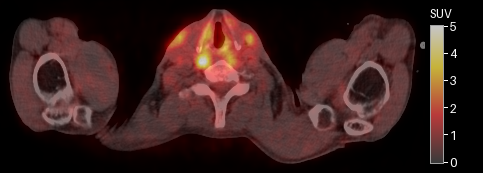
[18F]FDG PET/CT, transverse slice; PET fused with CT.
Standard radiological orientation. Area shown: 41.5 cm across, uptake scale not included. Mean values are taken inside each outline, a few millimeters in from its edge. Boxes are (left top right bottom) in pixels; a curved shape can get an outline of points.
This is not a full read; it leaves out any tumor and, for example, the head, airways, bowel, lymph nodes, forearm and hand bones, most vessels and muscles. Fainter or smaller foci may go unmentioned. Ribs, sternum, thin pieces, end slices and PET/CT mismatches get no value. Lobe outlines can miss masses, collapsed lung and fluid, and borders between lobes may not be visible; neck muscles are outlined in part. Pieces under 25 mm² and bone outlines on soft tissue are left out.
The slice passes through the lower neck.
[{"structure": "left deep back muscles (part)", "location": "(227 100 251 125)", "uptake": "SUVmean about 0.5"}, {"structure": "right deep back muscles (part)", "location": "(184 100 211 122)", "uptake": "SUVmean about 0.6"}, {"structure": "left clavicle", "location": "(308 104 334 127)", "uptake": "SUVmean about 0.4"}, {"structure": "right clavicle", "location": "(73 106 91 123)"}, {"structure": "left humerus", "location": "(343 61 388 119)", "uptake": "SUVmean about 0.3"}, {"structure": "right humerus", "location": "(33 52 72 109)", "uptake": "SUVmean about 0.3"}, {"structure": "left scapula", "location": "(345 116 371 135)", "uptake": "SUVmean about 0.5"}, {"structure": "right scapula", "location": "(43 104 74 124)", "uptake": "SUVmean about 0.4"}, {"structure": "vertebrae (parts of two levels)", "location": "(204 61 252 81) and outline 244,84 249,85 246,92 230,97 224,110 224,124 216,127 213,101 209,95 202,95 199,91 210,90 219,99 223,99 231,88 and (179 85 209 98)", "uptake": "SUVmean about 1.5"}]
Focal uptake in the lower neck, right of the midline, next to the spine, at (195 24 211 68): peak over SUV 5, where the scale ends. There is a focus of increased uptake in the lower neck, far right of the midline (peak SUV 3.4 in this picture), at (174 32 184 43). Focal uptake in the lower neck, left of the midline, in front of the spine, at (246 34 252 43): peak SUV 3.3 in this picture. A focus of increased uptake lies in the lower neck, near the midline, next to the spine, at (220 37 235 65); peak SUV 3.3 in this picture.